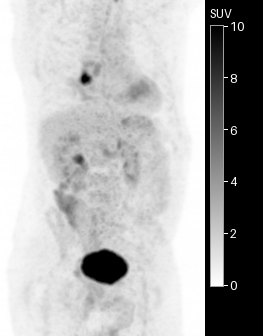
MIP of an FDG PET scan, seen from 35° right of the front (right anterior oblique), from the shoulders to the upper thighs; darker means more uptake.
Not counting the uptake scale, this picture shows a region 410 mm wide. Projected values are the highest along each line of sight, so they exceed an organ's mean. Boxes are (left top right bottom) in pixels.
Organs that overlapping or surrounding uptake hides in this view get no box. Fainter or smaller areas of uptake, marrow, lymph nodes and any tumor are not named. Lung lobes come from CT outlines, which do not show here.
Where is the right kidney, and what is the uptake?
At (46 125 91 192); peak SUV 7.9 in this picture.
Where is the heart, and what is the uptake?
At (92 65 166 116); peak SUV 4.9 in this picture.
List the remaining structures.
Left kidney: (110 133 146 198); peak SUV 5.2 in this picture
Urinary bladder: (77 248 131 288); peak above SUV 10, the top of the scale
An area of increased uptake lies in the chest, covering (76 55 112 86); peak above SUV 10, the top of the scale. Focal uptake in the chest, near the midline, at (98 47 109 57): peak SUV 3.6 in this picture. There is a focus of increased uptake in the chest, right of the midline (peak SUV 3.4 in this picture), at (71 79 97 102). Focal uptake in the chest, right of the midline, at (105 93 112 101): peak SUV 3.1 in this picture.
Further areas of uptake project over the abdomen or pelvis at (53 190 78 227) and (79 163 87 171); brightest of these: peak SUV 5.7 in this picture.